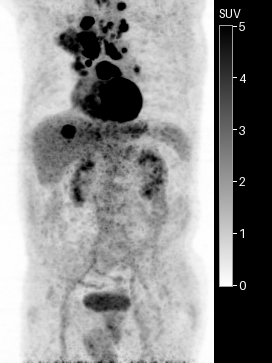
FDG PET of the trunk, maximum intensity projection, seen from 25° left of the front (left anterior oblique), from the shoulders to the upper thighs; darker means more uptake.
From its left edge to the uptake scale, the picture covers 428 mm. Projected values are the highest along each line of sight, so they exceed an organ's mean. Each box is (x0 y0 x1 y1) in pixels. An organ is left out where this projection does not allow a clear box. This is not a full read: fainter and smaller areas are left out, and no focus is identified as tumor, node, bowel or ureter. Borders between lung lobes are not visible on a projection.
From top to bottom:
Heart: (68 70 145 128); peak above SUV 5, the top of the scale
Liver: (30 113 131 192); projected value about SUV 2.8
Spleen: (134 119 190 167); projected value about SUV 2.0
Left kidney: (131 146 169 204); peak above SUV 5, the top of the scale
Right kidney: (65 151 97 209); peak above SUV 5, the top of the scale
Urinary bladder: (80 292 131 315); peak SUV 4.8 in this picture
An area of increased uptake lies in the chest, right of the midline, covering (57 15 102 77); peak above SUV 5, the top of the scale. An area of increased uptake lies in the chest, near the midline, covering (93 59 126 79); peak above SUV 5, the top of the scale. A focus of increased uptake lies in the chest, left of the midline, at (103 41 123 60); peak above SUV 5, the top of the scale. There is a focus of increased uptake in the chest, left of the midline (peak above SUV 5, the top of the scale), at (115 22 129 39). There is a focus of increased uptake in the lower neck, left of the midline (peak above SUV 5, the top of the scale), at (115 1 127 11). A focus of increased uptake lies in the chest, right of the midline, at (59 125 76 139); peak above SUV 5, the top of the scale.